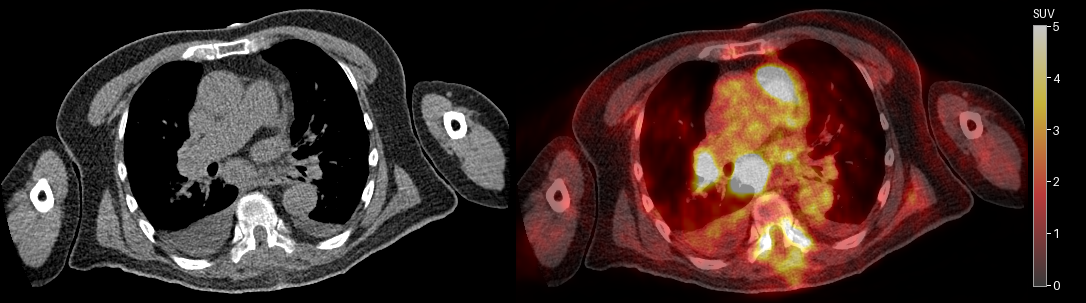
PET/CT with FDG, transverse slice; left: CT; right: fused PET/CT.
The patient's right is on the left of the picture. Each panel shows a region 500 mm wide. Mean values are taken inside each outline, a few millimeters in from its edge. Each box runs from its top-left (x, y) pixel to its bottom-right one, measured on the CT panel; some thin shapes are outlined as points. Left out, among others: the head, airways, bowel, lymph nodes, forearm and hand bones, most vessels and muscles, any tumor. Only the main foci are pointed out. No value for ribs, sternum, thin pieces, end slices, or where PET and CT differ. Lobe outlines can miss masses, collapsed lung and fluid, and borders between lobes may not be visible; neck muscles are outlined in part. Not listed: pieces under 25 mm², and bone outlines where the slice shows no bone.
Thoracic level.
Outlined structures:
- Left lower lobe: (309, 136) to (368, 224); SUVmean 0.7
- Right lower lobe: (129, 167) to (237, 229); SUVmean 1.2
- Left upper lobe: (263, 41) to (367, 158); SUVmean 0.8
- Right upper lobe: (124, 62) to (200, 177); SUVmean 0.7
- Aorta: (198, 71) to (242, 114) and (283, 182) to (317, 215); SUVmean 2.7
- Pulmonary artery: (192, 81) to (274, 164); SUVmean 2.7 away from the focus
- Left deep back muscles: (266, 248) to (310, 267)
- Right deep back muscles: (218, 250) to (262, 272); SUVmean 1.3
- Left humerus: (444, 111) to (466, 139); SUVmean 1.0
- Right humerus: (30, 179) to (53, 212); SUVmean 0.9
- Sternum: (213, 39) to (251, 57)
- Vertebrae (parts of two levels): (240, 193) to (260, 203) and outline (264, 202) (268, 202) (276, 215) (274, 230) (291, 239) (293, 249) (289, 252) (279, 244) (269, 244) (268, 230) (258, 223) (251, 230) (254, 247) (236, 261) (232, 260) (232, 248) (244, 237) (238, 213) (251, 216) (266, 206); no mean, as the focus overlaps it
- Right ribs: (120, 111) to (126, 138) and (118, 164) to (125, 180) and (127, 196) to (136, 212) and (140, 221) to (154, 241) and (233, 226) to (241, 242) and (175, 258) to (211, 267)
- Left ribs: (340, 64) to (356, 90) and (365, 115) to (371, 129) and (369, 150) to (376, 164) and (361, 182) to (373, 207) and (278, 220) to (285, 232) and (317, 231) to (348, 247)
There is a focus of increased uptake in the chest, right of the midline, next to the pulmonary artery and the right lower lobe (peak above SUV 5, the top of the scale), at (212, 153) to (255, 195). A focus of increased uptake lies at the edge of the pulmonary artery, at (240, 65) to (284, 105); peak above SUV 5, the top of the scale. A focus of increased uptake lies in the chest, right of the midline, next to the right lower lobe and the pulmonary artery, at (179, 150) to (204, 189); peak above SUV 5, the top of the scale. There is a focus of increased uptake at the edge of the spine (peak above SUV 5, the top of the scale), at (263, 219) to (295, 269). There is a focus of increased uptake at the edge of the spine (peak above SUV 5, the top of the scale), at (241, 225) to (258, 258). There is a focus of increased uptake in the chest, left of the midline (peak above SUV 5, the top of the scale), at (267, 151) to (278, 162). At the edge of a vertebra, degenerative change or muscle can take up FDG; infection, inflammation or a tumor can look the same.